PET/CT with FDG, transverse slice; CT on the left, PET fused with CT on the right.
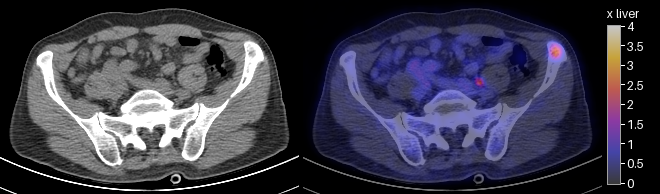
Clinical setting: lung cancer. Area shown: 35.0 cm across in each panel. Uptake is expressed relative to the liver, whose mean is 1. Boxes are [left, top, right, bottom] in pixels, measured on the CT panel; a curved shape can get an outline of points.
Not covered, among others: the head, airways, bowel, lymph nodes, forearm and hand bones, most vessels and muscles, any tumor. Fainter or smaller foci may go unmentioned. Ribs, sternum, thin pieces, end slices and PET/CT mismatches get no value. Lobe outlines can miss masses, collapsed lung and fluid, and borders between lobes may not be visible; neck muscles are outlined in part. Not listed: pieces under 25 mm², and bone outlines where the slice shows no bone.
Pelvis.
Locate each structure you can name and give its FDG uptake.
[{"structure": "left iliac artery", "location": "[140, 74, 169, 85] and [176, 89, 188, 96]"}, {"structure": "left common iliac artery", "location": "[125, 61, 136, 69]"}, {"structure": "right iliac artery", "location": "[103, 60, 117, 81]"}, {"structure": "left iliac vein", "location": "[132, 78, 174, 96]"}, {"structure": "right iliac vein", "location": "[111, 84, 122, 99]"}, {"structure": "left deep back muscles", "location": "[158, 145, 180, 163]", "uptake": "mean uptake 0.3 times the liver's"}, {"structure": "right deep back muscles", "location": "[124, 151, 148, 169]", "uptake": "mean uptake 0.3 times the liver's"}, {"structure": "left gluteus maximus", "location": "[203, 130, 252, 164]", "uptake": "mean uptake 0.2 times the liver's"}, {"structure": "right gluteus maximus", "location": "[46, 137, 102, 170]", "uptake": "mean uptake 0.3 times the liver's"}, {"structure": "left gluteus medius", "location": "outline 262,69 267,73 268,86 265,102 258,116 218,137 210,137 210,130 217,119 251,86", "uptake": "mean uptake 0.3 times the liver's"}, {"structure": "right gluteus medius", "location": "outline 30,87 35,87 49,105 83,131 90,143 83,144 37,124 28,108", "uptake": "mean uptake 0.3 times the liver's"}, {"structure": "right gluteus minimus", "location": "[37, 75, 59, 109]"}, {"structure": "left psoas", "location": "[177, 65, 205, 91]", "uptake": "mean uptake 0.3 times the liver's"}, {"structure": "left iliacus", "location": "outline 240,60 243,72 237,86 215,104 204,102 204,97 210,95 232,75", "uptake": "mean uptake 0.2 times the liver's"}, {"structure": "right psoas", "location": "[84, 73, 114, 98]", "uptake": "mean uptake 0.3 times the liver's"}, {"structure": "right iliacus", "location": "outline 58,82 72,98 92,104 95,107 94,112 85,116 72,110 59,95 56,86", "uptake": "mean uptake 0.4 times the liver's"}, {"structure": "left ilium", "location": "outline 247,41 259,47 262,59 257,63 248,84 230,98 210,123 201,153 193,160 185,158 182,152 188,129 196,122 201,105 210,109 220,106 239,85 245,70 244,44", "uptake": "mean uptake 0.6 times the liver's outside the focus"}, {"structure": "right ilium", "location": "outline 46,51 51,52 52,77 59,97 84,119 96,114 100,128 115,142 121,160 119,164 105,163 87,132 50,96 41,68 37,64 38,56", "uptake": "mean uptake 0.6 times the liver's"}, {"structure": "sacrum", "location": "[99, 105, 198, 149]", "uptake": "mean uptake 0.6 times the liver's"}, {"structure": "vertebra", "location": "[122, 90, 171, 111]", "uptake": "mean uptake 0.7 times the liver's"}]
There is a focus of increased uptake in the left ilium (peak uptake 2.6 times the liver's mean), at [249, 47, 256, 56].